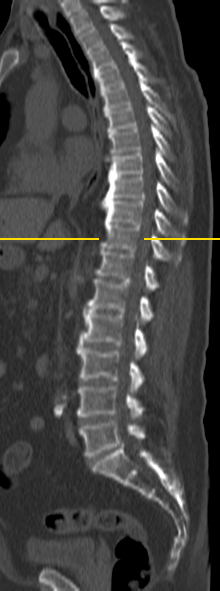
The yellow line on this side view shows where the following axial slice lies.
Level: T11.
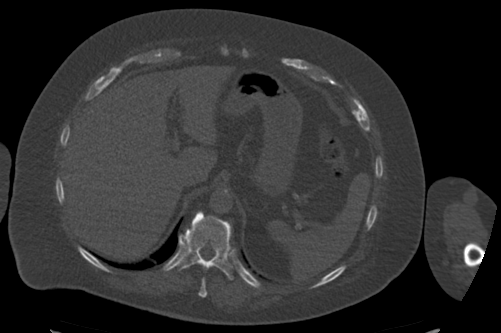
Axial CT, bone window.
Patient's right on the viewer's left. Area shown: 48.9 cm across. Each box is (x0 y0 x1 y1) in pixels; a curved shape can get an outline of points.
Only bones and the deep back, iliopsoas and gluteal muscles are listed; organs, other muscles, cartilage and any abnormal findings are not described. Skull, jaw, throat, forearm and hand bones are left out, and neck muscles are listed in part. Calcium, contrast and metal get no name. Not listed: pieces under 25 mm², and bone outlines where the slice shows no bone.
| Structure | Location |
|---|---|
| part of T10 | (198 280 206 296) |
| T11 vertebra | (177 212 232 279) |
| left 7th rib | (352 100 368 129) |
| left 8th rib | (377 155 382 176) |
| left 9th rib | (367 204 376 229) |
| left 10th rib | (312 266 345 286) |
| left 11th rib | (229 250 260 286) |
| right 7th rib | outline 112,67 120,67 120,71 114,79 95,96 86,99 92,84 101,76 108,75 |
| right 8th rib | (61 126 69 143) |
| right 9th rib | (56 177 63 202) |
| right 10th rib | (78 246 109 271) |
| right 11th rib | (161 241 185 270) |
| left humerus | (463 242 484 267) |
| left deep back muscles | (209 274 257 306) |
| right deep back muscles | (141 269 199 291) |